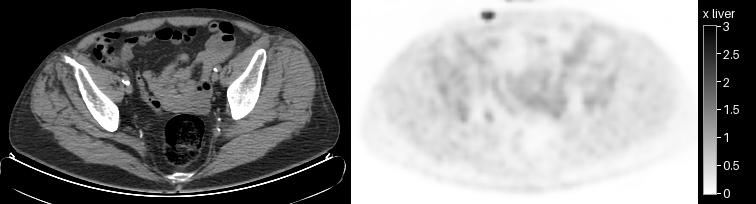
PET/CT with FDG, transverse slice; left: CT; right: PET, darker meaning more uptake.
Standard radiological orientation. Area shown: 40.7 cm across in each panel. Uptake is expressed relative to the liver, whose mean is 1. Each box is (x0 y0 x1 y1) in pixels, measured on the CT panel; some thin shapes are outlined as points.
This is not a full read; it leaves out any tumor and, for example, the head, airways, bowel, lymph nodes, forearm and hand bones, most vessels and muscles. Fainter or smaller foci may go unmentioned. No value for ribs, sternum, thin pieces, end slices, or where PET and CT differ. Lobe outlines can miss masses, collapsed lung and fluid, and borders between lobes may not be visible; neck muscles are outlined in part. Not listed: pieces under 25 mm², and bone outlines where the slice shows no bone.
Pelvis.
Left external iliac artery at (214 66 220 71). Right external iliac artery: (122 76 128 84). The left external iliac vein is at (211 72 218 81). The right external iliac vein is at (125 85 132 93). Left gluteus maximus outline 303,116 306,116 306,120 298,132 262,154 219,173 206,171 216,154 228,144 252,132: mean uptake 0.3 times the liver's. The right gluteus maximus is at outline 50,123 66,127 130,155 157,178 148,179 118,166 80,157 51,136 44,126, mean uptake 0.4 times the liver's. Left gluteus medius, (252 50 311 126), mean uptake 0.4 times the liver's. The right gluteus medius is at (33 72 82 126), mean uptake 0.4 times the liver's. Left gluteus minimus (255 50 285 113): mean uptake 0.4 times the liver's. Right gluteus minimus, outline 59,65 69,70 77,92 94,122 74,107 57,74, mean uptake 0.4 times the liver's. Left iliopsoas outline 261,37 265,37 267,43 253,53 245,68 233,81 224,83 220,78 223,67: mean uptake 0.4 times the liver's. Right iliopsoas, (76 56 121 101), mean uptake 0.7 times the liver's. Left ilium (227 49 266 119): mean uptake 0.6 times the liver's. Right hip bone outline 64,56 82,66 96,87 116,107 118,118 114,130 104,128 93,116 81,94 75,70 64,60: mean uptake 0.7 times the liver's. Sacrum: (168 173 191 180).
Further areas of uptake in the abdomen or pelvis: (135 13 139 17); peak uptake 2.2 times the liver's mean.